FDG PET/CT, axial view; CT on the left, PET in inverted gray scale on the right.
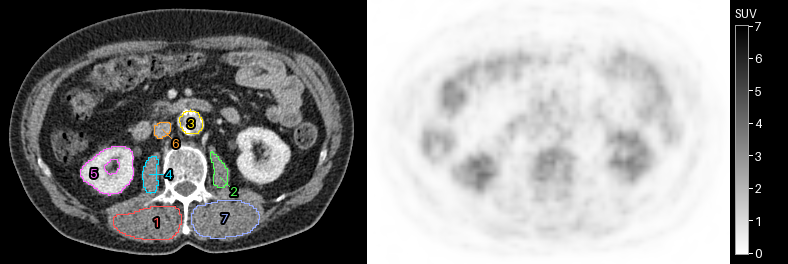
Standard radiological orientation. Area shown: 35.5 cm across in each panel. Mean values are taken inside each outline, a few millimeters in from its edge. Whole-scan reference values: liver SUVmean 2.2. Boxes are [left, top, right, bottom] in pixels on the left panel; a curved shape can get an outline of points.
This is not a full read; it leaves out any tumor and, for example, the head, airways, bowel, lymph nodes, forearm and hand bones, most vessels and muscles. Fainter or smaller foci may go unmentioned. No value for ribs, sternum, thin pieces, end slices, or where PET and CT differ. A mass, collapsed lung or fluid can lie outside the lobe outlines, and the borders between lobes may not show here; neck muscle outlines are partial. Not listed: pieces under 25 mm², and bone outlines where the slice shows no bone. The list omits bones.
Abdomen.
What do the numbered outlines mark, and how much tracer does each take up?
1: right deep back muscles, SUVmean 0.7
2: left psoas, SUVmean 0.7
3: aorta, SUVmean 1.2, below the liver
4: right psoas, SUVmean 0.7
5: right kidney, SUVmean 2.1, similar to the liver
6: inferior vena cava, SUVmean 1.1, below the liver
7: left deep back muscles, SUVmean 0.7
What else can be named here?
Left kidney: [236, 128, 290, 182]; SUVmean 2.3, similar to the liver
Pancreas: [154, 100, 167, 110]